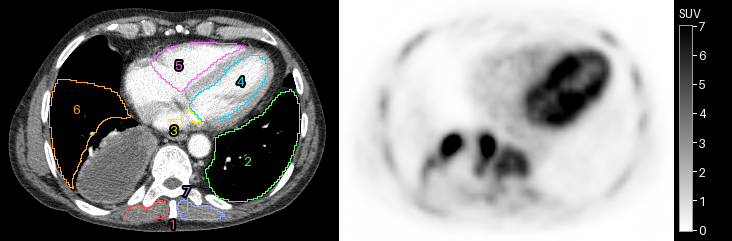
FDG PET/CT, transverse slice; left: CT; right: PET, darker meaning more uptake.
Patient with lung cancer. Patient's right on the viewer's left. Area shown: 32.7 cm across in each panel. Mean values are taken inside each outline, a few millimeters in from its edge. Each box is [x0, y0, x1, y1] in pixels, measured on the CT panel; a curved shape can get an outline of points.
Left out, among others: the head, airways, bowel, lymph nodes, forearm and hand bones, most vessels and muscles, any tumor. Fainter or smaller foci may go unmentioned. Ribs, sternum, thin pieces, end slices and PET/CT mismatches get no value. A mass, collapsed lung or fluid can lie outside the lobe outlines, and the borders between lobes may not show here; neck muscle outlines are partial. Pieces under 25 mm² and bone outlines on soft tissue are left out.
Thoracic level.
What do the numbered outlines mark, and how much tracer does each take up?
1: right paraspinal muscles, mean SUV 1.0
2: lower lobe of the left lung, mean SUV 0.5
3: left atrium
4: left ventricle, mean SUV 5.8
5: right ventricle, mean SUV 2.1
6: lower lobe of the right lung, mean SUV 0.5
7: left paraspinal muscles, mean SUV 1.1
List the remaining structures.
Middle lobe of the right lung: [58, 37, 120, 91]; mean SUV 0.1
Upper lobe of the left lung: [285, 75, 294, 87]
Heart muscle: outline 243,48 262,49 270,55 274,65 273,84 262,101 236,124 220,130 206,127 201,122 225,119 257,93 268,76 268,63 259,54 237,59 213,84 198,91 188,107 183,102 183,91 218,60; mean SUV 5.6
Right atrium: [125, 62, 180, 122]; mean SUV 1.4
Aorta: [188, 134, 210, 158]; mean SUV 1.7
IVC: [138, 112, 150, 122]
Vertebrae (parts of two levels): [143, 146, 200, 205] and [169, 200, 176, 216]; no mean, as the focus overlaps it
Right ribs: [55, 37, 80, 67] and [41, 92, 50, 122] and [44, 143, 56, 176] and [128, 186, 145, 204] and [77, 202, 108, 215]
Left ribs: [265, 31, 276, 44] and [294, 69, 302, 93] and [302, 114, 307, 136] and [269, 165, 291, 195] and [205, 194, 228, 207]
An area of increased uptake lies at the edge of the spine, covering [133, 130, 192, 185]; peak above the display maximum of SUV 7. A focus of increased uptake lies in the chest, right of the midline, at [83, 131, 129, 180]; peak above the display maximum of SUV 7. There is a focus of increased uptake in the chest, near the midline, next to the spine (SUV up to 3.2 here), at [163, 177, 180, 187]. Uptake next to a vertebra can come from degenerative change or muscle, though infection, inflammation or a tumor can look alike.